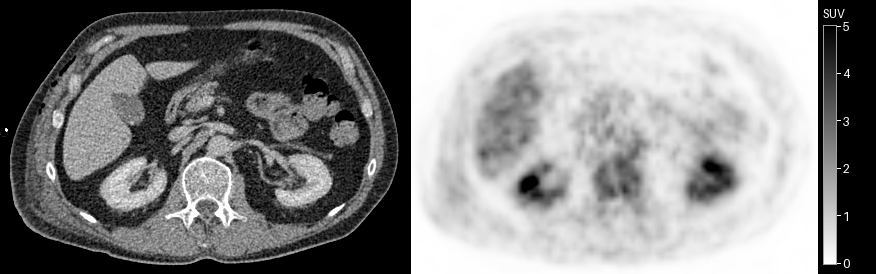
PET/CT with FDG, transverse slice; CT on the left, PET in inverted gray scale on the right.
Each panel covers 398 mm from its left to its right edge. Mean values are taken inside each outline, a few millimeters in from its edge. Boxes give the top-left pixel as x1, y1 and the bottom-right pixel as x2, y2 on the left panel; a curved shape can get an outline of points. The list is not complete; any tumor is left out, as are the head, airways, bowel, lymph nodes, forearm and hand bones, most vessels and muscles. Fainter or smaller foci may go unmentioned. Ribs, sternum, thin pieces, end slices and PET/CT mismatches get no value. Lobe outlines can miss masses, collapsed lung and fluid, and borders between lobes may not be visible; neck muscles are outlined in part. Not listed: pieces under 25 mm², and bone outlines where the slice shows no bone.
The slice passes through the abdomen.
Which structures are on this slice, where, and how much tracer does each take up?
The gallbladder is at x1=112 y1=93 x2=143 y2=123, SUVmean 1.4. The left kidney is at x1=275 y1=154 x2=332 y2=206, SUVmean 3.3. The right kidney is at x1=99 y1=158 x2=166 y2=210, SUVmean 3.5. Liver, outline 124,54 132,54 144,68 152,62 162,61 194,64 161,80 147,73 143,86 135,95 113,93 112,106 131,131 131,140 114,160 83,178 73,180 65,172 62,161 64,133 73,105 93,79, SUVmean 2.1. Pancreas, x1=185 y1=82 x2=217 y2=112, SUVmean 1.3. Stomach: x1=245 y1=47 x2=258 y2=58 and x1=213 y1=65 x2=221 y2=72. Aorta x1=207 y1=134 x2=229 y2=155: SUVmean 2.1. Inferior vena cava: x1=169 y1=125 x2=191 y2=140. Portal and splenic vein: x1=201 y1=96 x2=212 y2=106. Left deep back muscles, x1=213 y1=219 x2=294 y2=254, SUVmean 0.8. Right deep back muscles, x1=119 y1=221 x2=201 y2=254, SUVmean 0.8. Left psoas: x1=235 y1=178 x2=244 y2=204. Right psoas at x1=169 y1=182 x2=180 y2=207. Vertebra x1=165 y1=156 x2=246 y2=226: SUVmean 2.8. The right ribs are at x1=56 y1=116 x2=59 y2=125 and x1=47 y1=162 x2=54 y2=178 and x1=81 y1=211 x2=95 y2=221. Left ribs: x1=369 y1=159 x2=375 y2=173 and x1=330 y1=204 x2=345 y2=214.
Increased uptake in or close to the left kidney lies at x1=292 y1=160 x2=318 y2=184 and x1=296 y1=186 x2=306 y2=191; brightest of these: peak above SUV 5, the top of the scale. On PET there is increased uptake at x1=109 y1=175 x2=131 y2=197, in or next to the right kidney (peak above SUV 5, the top of the scale).